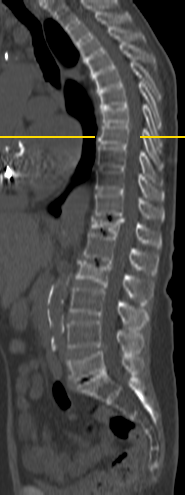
The yellow line on this side view shows where the following axial slice lies.
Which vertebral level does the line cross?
The slice is at T8.
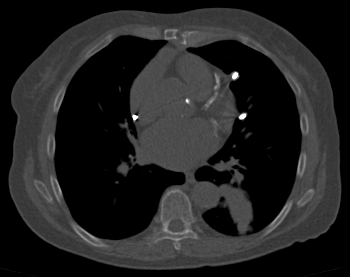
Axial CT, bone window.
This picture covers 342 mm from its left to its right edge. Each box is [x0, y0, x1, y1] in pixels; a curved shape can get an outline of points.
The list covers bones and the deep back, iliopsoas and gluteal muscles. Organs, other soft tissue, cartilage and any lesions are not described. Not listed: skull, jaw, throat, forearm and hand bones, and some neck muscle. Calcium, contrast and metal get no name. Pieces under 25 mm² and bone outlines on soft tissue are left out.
Labeled structures:
Part of T7: [173, 241, 178, 249]
T8: [147, 190, 200, 245]
Left scapula: [297, 189, 313, 205]
Right scapula: [35, 180, 52, 202]
Left paraspinal muscles: [183, 241, 226, 255]
Right paraspinal muscles: [135, 241, 172, 257]
Right ribs: [86, 35, 111, 57] and [53, 89, 65, 112] and [47, 135, 54, 157] and [50, 176, 61, 203] and [72, 224, 108, 246]
Left ribs: [260, 47, 268, 54] and [287, 76, 300, 94] and [301, 115, 308, 134] and [296, 153, 305, 177] and [261, 203, 291, 237]